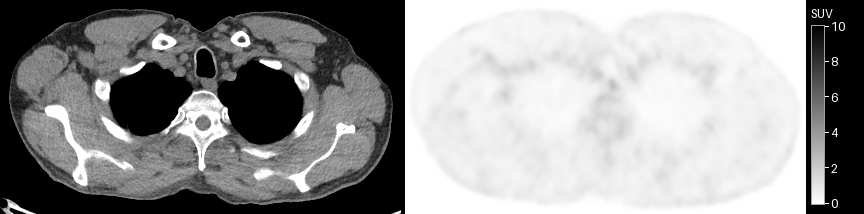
PET/CT with FDG, axial view; CT on the left, PET in inverted gray scale on the right.
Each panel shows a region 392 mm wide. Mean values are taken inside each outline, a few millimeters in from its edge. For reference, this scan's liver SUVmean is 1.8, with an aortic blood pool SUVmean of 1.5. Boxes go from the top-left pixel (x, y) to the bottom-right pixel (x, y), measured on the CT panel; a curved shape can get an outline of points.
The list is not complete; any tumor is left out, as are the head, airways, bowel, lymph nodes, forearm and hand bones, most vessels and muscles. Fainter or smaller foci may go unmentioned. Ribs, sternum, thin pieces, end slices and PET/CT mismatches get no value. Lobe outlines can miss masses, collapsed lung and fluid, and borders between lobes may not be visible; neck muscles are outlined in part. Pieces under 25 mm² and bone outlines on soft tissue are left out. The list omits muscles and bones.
Lower neck and top of the chest.
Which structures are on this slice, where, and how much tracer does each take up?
Left upper lobe, (218, 61) to (301, 142), SUVmean 0.3, well below the liver. Right upper lobe (111, 64) to (190, 134): SUVmean 0.3, well below the liver.